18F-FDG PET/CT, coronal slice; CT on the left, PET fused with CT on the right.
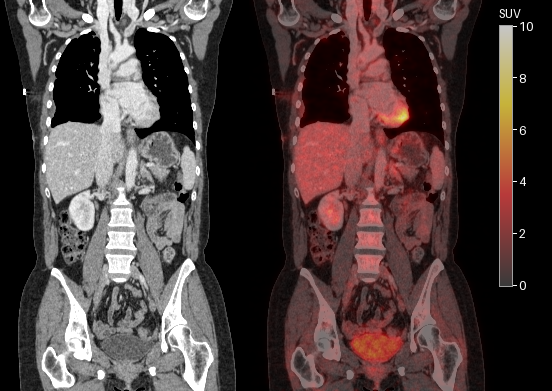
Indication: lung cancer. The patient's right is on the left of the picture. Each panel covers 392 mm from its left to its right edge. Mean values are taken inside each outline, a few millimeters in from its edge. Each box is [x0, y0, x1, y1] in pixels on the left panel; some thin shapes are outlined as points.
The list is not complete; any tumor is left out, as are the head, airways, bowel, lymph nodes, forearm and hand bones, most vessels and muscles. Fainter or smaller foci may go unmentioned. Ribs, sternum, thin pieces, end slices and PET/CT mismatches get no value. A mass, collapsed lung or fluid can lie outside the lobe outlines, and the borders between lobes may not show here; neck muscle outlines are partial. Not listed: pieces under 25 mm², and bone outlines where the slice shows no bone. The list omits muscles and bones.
The plane lies in the middle of the trunk.
| Structure | Location | Uptake |
|---|---|---|
| left adrenal gland | [140, 160, 151, 180] | - |
| urinary bladder | [102, 334, 151, 361] | peak SUV 5.1 in this picture |
| right kidney | [69, 190, 93, 230] | SUVmean about 2.6, similar to the liver |
| liver | [44, 121, 100, 203] and [111, 134, 123, 161] | SUVmean about 2.8 |
| left lower lobe | [135, 94, 193, 140] | SUVmean about 0.5, well below the liver |
| right lower lobe | [51, 103, 100, 126] | SUVmean about 0.6, well below the liver |
| right middle lobe | [53, 79, 98, 107] | SUVmean about 0.6, well below the liver |
| left upper lobe | [135, 28, 188, 105] | SUVmean about 0.6, well below the liver |
| right upper lobe | [55, 35, 100, 81] | SUVmean about 0.6, well below the liver |
| pancreas | [149, 165, 168, 180] | SUVmean about 1.7, below the liver |
| spleen | [180, 146, 195, 189] | SUVmean about 2.0, below the liver |
| stomach | [140, 132, 178, 167] | SUVmean about 1.8, below the liver |
| left thyroid lobe | [122, 0, 130, 12] | - |
| right thyroid lobe | [107, 0, 113, 15] | - |
| myocardium | [133, 94, 160, 125] | SUVmean about 5.0, above the liver |
| left atrium | [109, 81, 145, 116] | SUVmean about 1.9, below the liver |
| right atrium | [100, 94, 118, 118] | SUVmean about 1.7, below the liver |
| left ventricle | [135, 98, 150, 118] | - |
| aorta | [125, 148, 136, 189] and [109, 46, 134, 66] | SUVmean about 1.9, below the liver |
| left iliac artery | [139, 275, 146, 288] | - |
| left iliac vein | [130, 264, 138, 279] and [149, 298, 155, 311] | - |
| right iliac vein | [93, 265, 107, 305] | SUVmean about 1.4, below the liver |
| inferior vena cava | [94, 116, 120, 189] | SUVmean about 1.9, below the liver |
| portal and splenic vein | [146, 162, 153, 165] | - |
| pulmonary artery | [114, 58, 137, 77] | SUVmean about 2.1, below the liver |
Increased uptake in or close to the urinary bladder lies at [104, 335, 137, 357] and [137, 340, 146, 350]; highest among them: peak SUV 5.1 in this picture. On PET there is increased uptake at [79, 210, 81, 212], in or next to the right kidney (peak SUV 4.3 in this picture).